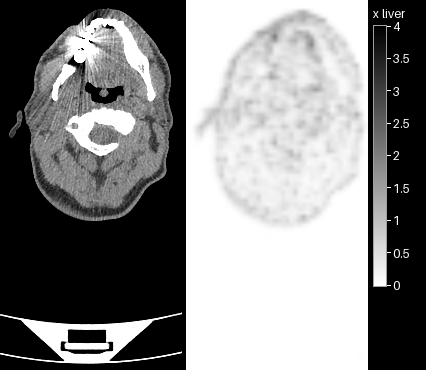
PET/CT with FDG, axial view; CT on the left, PET in inverted gray scale on the right.
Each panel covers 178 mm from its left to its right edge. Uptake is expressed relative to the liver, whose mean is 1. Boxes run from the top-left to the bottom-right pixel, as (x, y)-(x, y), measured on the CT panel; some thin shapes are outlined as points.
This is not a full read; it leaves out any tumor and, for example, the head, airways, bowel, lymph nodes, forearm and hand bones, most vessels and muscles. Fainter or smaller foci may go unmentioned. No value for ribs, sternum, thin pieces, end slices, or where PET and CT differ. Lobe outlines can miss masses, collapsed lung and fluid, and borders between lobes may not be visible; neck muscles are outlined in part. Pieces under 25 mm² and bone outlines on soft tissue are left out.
Level of the upper cervical spine.
On this slice:
Cervical vertebrae (parts of two levels): (92, 108)-(131, 130) and outline (88, 113) (91, 127) (85, 136) (95, 145) (116, 145) (104, 155) (97, 155) (80, 144) (66, 128) (71, 117) and (125, 119)-(134, 133); mean uptake 0.4 times the liver's
There is a focus of increased uptake at the level of the upper neck, over 4 cm in front of the spine (peak uptake 2.0 times the liver's mean), at (85, 28)-(91, 40). Focal uptake at the level of the upper neck, over 4 cm in front of the spine, at (120, 35)-(127, 48): peak uptake 1.8 times the liver's mean.